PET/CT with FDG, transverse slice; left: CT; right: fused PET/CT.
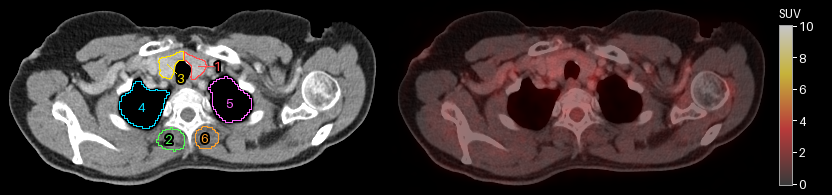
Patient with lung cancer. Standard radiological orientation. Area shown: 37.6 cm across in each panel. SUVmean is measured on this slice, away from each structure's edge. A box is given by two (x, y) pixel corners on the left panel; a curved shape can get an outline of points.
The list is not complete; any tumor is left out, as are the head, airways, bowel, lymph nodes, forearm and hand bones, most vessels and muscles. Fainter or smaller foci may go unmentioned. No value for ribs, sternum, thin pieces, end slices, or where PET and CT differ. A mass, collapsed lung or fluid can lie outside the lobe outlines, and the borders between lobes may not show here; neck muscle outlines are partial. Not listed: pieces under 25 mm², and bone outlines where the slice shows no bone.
The slice passes through the thoracic inlet.
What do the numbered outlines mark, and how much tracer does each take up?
1: left thyroid lobe, SUVmean 1.7
2: right deep back muscles, SUVmean 0.8
3: right thyroid lobe, SUVmean 1.9
4: right upper lobe, SUVmean 0.6
5: left upper lobe, SUVmean 0.6
6: left deep back muscles, SUVmean 1.0
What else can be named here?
Left clavicle: (199, 45)-(238, 63); SUVmean 0.6
Right clavicle: (140, 40)-(172, 55)
Left humerus: (302, 71)-(339, 110); SUVmean 0.6
Left scapula: (282, 101)-(319, 122) and (311, 125)-(331, 145); SUVmean 0.9
Right scapula: outline (58, 102) (69, 108) (84, 132) (112, 147) (107, 148) (96, 141) (83, 141) (79, 146) (82, 163) (74, 162) (67, 125) (52, 113); SUVmean 1.1
Vertebrae (parts of two levels): (172, 89)-(201, 103) and outline (184, 103) (200, 104) (203, 112) (211, 116) (215, 123) (201, 123) (189, 138) (178, 126) (165, 126) (173, 115) (173, 107)
Right ribs: (118, 79)-(131, 94) and (165, 102)-(171, 113) and (110, 115)-(127, 129)
Left ribs: (239, 81)-(254, 92) and (203, 99)-(208, 106) and (250, 112)-(261, 123)